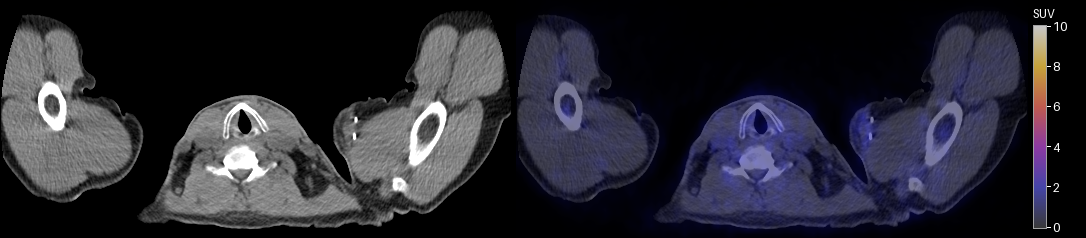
FDG PET/CT, axial slice; CT on the left, PET fused with CT on the right.
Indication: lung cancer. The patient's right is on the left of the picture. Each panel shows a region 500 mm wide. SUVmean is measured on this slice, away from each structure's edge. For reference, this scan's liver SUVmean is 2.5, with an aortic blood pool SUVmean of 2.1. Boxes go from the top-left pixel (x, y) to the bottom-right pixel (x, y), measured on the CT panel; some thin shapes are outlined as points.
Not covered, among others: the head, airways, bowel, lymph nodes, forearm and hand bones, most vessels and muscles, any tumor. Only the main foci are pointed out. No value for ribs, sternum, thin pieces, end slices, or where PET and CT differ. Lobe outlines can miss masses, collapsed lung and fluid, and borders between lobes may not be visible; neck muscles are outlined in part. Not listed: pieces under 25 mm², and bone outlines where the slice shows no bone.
Level of the lower cervical spine.
The left paraspinal muscles (part) are at (249, 181) to (273, 207), mean SUV 1.0. The right paraspinal muscles (part) are at (203, 181) to (233, 205), mean SUV 0.9. The left humerus is at (408, 101) to (446, 167), mean SUV 1.0. Right humerus, (38, 82) to (66, 131), mean SUV 0.8. Left scapula: (393, 178) to (408, 192). The cervical vertebra is at outline (246, 152) (253, 152) (258, 167) (265, 167) (271, 163) (276, 165) (265, 173) (255, 174) (250, 180) (249, 175) (254, 170) (251, 166) (231, 168) (224, 165) (224, 157) (230, 158) (234, 164) (242, 160) and (208, 166) to (231, 177).